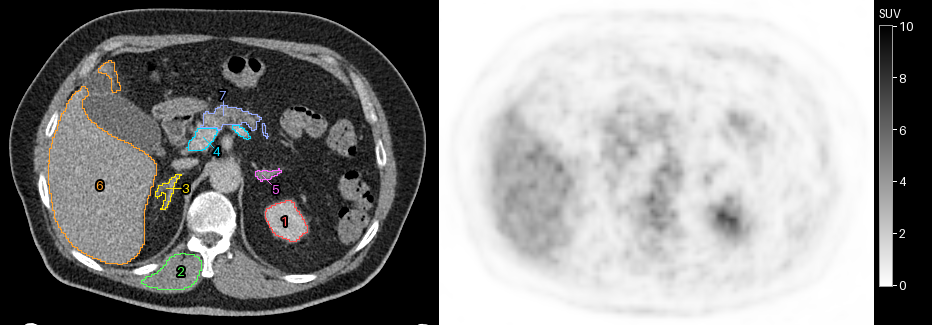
FDG PET/CT, axial slice; left: CT; right: PET, darker meaning more uptake.
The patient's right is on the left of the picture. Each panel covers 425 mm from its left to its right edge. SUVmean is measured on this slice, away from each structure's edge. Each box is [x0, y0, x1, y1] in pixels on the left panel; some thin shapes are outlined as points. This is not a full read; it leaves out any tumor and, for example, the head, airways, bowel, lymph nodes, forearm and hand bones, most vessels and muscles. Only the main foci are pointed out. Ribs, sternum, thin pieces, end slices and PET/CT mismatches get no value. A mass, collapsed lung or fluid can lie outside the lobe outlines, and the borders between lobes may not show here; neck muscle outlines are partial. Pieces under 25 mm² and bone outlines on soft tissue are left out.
The slice passes through the abdomen.
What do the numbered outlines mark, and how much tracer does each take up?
1: left kidney, SUVmean 4.8, above the liver
2: right deep back muscles, SUVmean 0.9
3: right adrenal gland
4: portal and splenic vein, SUVmean 2.5, below the liver
5: left adrenal gland
6: liver, SUVmean 3.0
7: pancreas, SUVmean 1.9, below the liver
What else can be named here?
Gallbladder: [83, 73, 159, 150]; SUVmean 1.0, well below the liver
Stomach: [163, 97, 205, 113]; SUVmean 1.7, below the liver
Aorta: [209, 163, 241, 192]; SUVmean 3.4, similar to the liver
Inferior vena cava: [172, 159, 196, 169]
Left deep back muscles: [215, 257, 279, 295]; SUVmean 1.1
Vertebrae (parts of two levels): [192, 191, 234, 246] and [189, 237, 197, 242] and outline 188,245 201,245 208,250 219,245 227,249 217,253 211,259 210,267 213,273 205,276 203,275 205,259 197,250 189,249
Right ribs: [46, 114, 56, 136] and [40, 176, 48, 207] and [74, 253, 102, 270] and [135, 265, 156, 273]
Left ribs: [377, 142, 385, 166] and [355, 223, 376, 250] and [283, 276, 313, 281]
On PET there is increased uptake at [277, 208, 299, 232], in or next to the left kidney (peak SUV 7.4 in this picture).
There is a focus of increased uptake in the spine (peak SUV 5.7 in this picture), at [210, 195, 215, 201]. There is a focus of increased uptake in the spine (peak SUV 5.2 in this picture), at [212, 210, 219, 216].